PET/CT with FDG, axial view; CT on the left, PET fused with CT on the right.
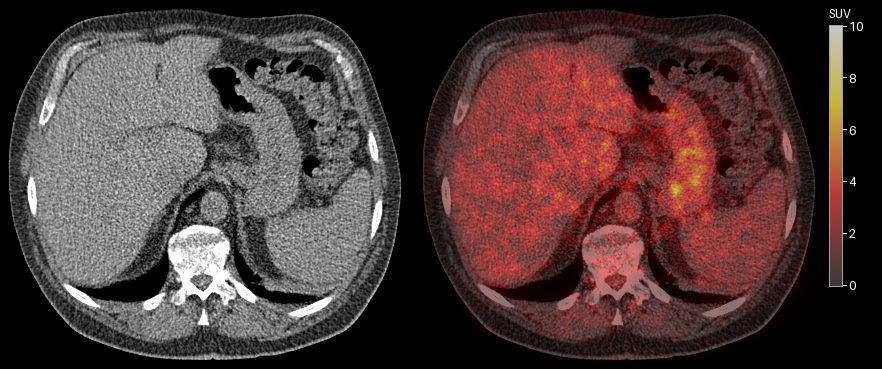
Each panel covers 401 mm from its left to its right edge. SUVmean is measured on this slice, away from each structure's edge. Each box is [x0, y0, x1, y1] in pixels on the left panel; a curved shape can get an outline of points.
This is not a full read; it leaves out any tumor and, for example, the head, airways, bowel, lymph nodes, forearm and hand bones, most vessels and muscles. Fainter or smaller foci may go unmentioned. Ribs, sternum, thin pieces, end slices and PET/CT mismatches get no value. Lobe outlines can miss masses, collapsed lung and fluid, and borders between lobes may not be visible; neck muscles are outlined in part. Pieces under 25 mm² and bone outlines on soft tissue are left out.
Level of the lung bases and upper abdomen.
Right adrenal gland: [151, 210, 164, 230]. The liver is at [37, 36, 219, 284], SUVmean 2.6. Left lower lobe at outline 236,253 247,269 259,278 259,284 267,292 309,298 276,301 251,291 237,269. Right lower lobe, outline 165,256 167,267 163,283 149,297 127,301 100,298 87,292 143,278, SUVmean 0.3, well below the liver. The spleen is at [265, 168, 370, 284], SUVmean 2.1, below the liver. The stomach is at [205, 62, 301, 217], SUVmean 2.9; in or next to it: peak SUV 7.5 in this picture. The aorta is at [200, 190, 227, 221], SUVmean 2.5, similar to the liver. Inferior vena cava, [159, 168, 190, 192], SUVmean 2.9, similar to the liver. The left deep back muscles are at [210, 301, 278, 335], SUVmean 1.1. Right deep back muscles [131, 301, 198, 335]: SUVmean 1.4. Vertebrae (parts of three levels), outline 193,225 213,227 218,232 216,234 212,232 210,234 209,232 194,232 186,237 176,235 171,241 171,238 176,233 and [170, 244, 235, 304] and [199, 312, 207, 324], SUVmean 2.3. Right ribs: [40, 101, 53, 123] and [28, 176, 35, 212] and [65, 284, 98, 306] and [144, 294, 163, 309]. Left ribs: [368, 131, 376, 158] and [371, 199, 381, 235] and [226, 272, 256, 301] and [291, 296, 332, 315].